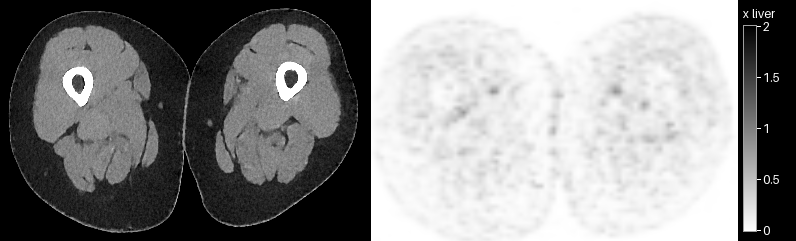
[18F]FDG PET/CT, axial slice; left: CT; right: PET, darker meaning more uptake.
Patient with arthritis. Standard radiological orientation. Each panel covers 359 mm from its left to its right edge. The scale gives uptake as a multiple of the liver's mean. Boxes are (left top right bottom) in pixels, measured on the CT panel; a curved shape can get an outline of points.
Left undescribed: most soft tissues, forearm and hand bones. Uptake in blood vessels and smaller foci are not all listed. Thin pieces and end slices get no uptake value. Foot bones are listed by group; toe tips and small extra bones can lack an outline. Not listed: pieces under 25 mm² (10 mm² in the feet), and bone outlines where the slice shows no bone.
Thigh level.
The left femur is at (275 60 307 99), mean uptake 0.1 times the liver's. Right femur (62 65 93 106): mean uptake 0.1 times the liver's.